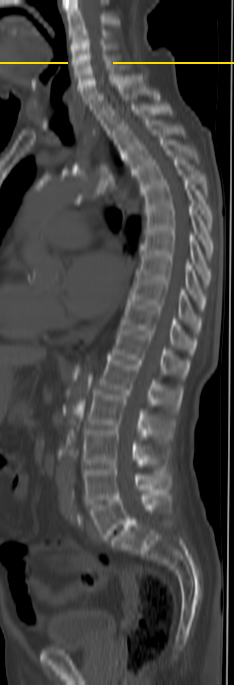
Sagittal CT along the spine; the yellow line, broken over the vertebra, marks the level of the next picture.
The slice is at C5.
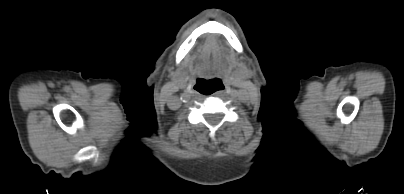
CT, axial slice, soft-tissue window.
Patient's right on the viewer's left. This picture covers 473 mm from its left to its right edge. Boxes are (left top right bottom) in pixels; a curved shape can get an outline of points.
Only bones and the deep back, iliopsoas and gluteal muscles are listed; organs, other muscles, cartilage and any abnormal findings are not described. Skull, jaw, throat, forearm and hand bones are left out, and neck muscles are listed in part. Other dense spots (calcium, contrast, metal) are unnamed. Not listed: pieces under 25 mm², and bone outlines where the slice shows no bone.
On this slice:
- Part of C4: (208 97 216 102)
- C5 vertebra: (189 100 237 137)
- Left humerus: (337 96 359 123)
- Right humerus: (53 103 81 133)
- Right scapula: (76 147 94 159)